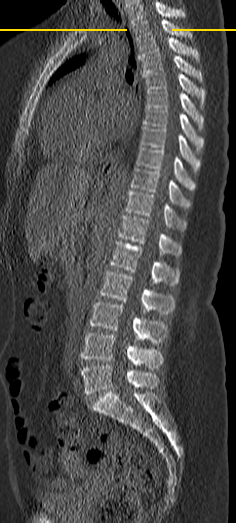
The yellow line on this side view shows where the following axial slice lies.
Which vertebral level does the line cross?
The line crosses the T2 vertebral body.
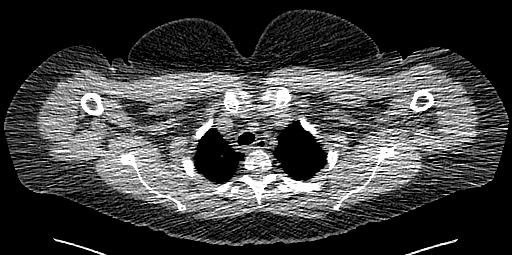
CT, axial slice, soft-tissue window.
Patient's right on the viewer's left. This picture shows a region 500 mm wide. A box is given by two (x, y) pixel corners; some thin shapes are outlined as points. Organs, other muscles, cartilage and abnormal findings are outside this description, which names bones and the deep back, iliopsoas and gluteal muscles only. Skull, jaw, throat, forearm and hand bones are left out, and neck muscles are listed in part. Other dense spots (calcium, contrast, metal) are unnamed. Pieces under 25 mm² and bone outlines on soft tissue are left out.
[{"structure": "T2 vertebra", "location": "(244, 150)-(270, 168) and (241, 175)-(274, 202)"}, {"structure": "part of T3", "location": "(278, 184)-(287, 191)"}, {"structure": "left 1st rib", "location": "(301, 120)-(316, 134)"}, {"structure": "left 2nd rib", "location": "(326, 152)-(336, 170)"}, {"structure": "left 3rd rib", "location": "(278, 175)-(317, 191)"}, {"structure": "right 1st rib", "location": "(195, 121)-(211, 139)"}, {"structure": "right 2nd rib", "location": "(183, 160)-(194, 176)"}, {"structure": "right 3rd rib", "location": "(215, 182)-(232, 192)"}, {"structure": "sternum", "location": "(237, 90)-(249, 104) and (262, 90)-(271, 99)"}, {"structure": "left clavicle", "location": "(272, 87)-(290, 107)"}, {"structure": "right clavicle", "location": "(224, 90)-(240, 111)"}, {"structure": "left humerus", "location": "(410, 90)-(433, 111)"}, {"structure": "right humerus", "location": "(80, 93)-(103, 115)"}, {"structure": "left scapula", "location": "outline (385, 145) (395, 145) (393, 156) (383, 160) (369, 181) (360, 190) (347, 196) (335, 208) (345, 195) (368, 180) (376, 165) (379, 152)"}, {"structure": "right scapula", "location": "outline (128, 153) (133, 155) (144, 182) (161, 195) (169, 196) (178, 201) (184, 207) (183, 209) (180, 210) (174, 201) (155, 193) (142, 183) (135, 169) (121, 161) (121, 156)"}, {"structure": "left deep back muscles", "location": "(263, 186)-(288, 206)"}, {"structure": "right deep back muscles", "location": "(229, 186)-(254, 206)"}]